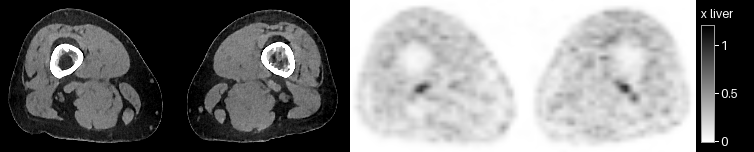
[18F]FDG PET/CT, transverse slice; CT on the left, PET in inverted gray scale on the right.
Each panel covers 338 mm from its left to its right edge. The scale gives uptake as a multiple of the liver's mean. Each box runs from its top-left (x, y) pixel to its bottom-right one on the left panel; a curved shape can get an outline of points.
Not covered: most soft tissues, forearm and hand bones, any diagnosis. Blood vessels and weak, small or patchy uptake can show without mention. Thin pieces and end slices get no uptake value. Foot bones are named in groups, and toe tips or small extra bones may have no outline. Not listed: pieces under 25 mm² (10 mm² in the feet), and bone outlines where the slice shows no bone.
Thigh level.
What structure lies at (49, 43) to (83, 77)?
Right femur, mean uptake 0.1 times the liver's.
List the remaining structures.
Left femur: (261, 41) to (295, 77); mean uptake 0.1 times the liver's